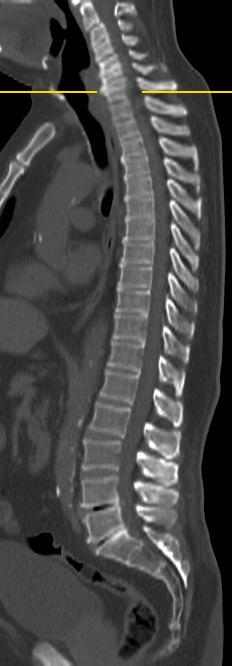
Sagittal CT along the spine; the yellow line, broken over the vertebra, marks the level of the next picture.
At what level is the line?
Level: C7.
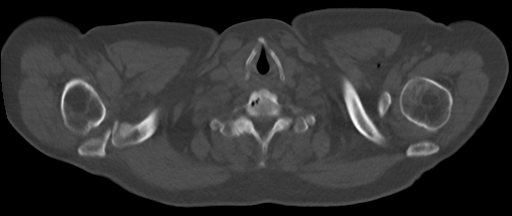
Transverse CT slice, bone window.
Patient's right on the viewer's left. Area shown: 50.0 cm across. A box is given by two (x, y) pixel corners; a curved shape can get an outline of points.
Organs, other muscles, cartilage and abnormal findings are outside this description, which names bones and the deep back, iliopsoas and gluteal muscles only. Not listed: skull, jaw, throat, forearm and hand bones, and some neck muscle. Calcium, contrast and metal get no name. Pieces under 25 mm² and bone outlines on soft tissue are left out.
| Structure | Location |
|---|---|
| C7 vertebra | (234, 90)-(280, 115) and outline (278, 119) (281, 122) (288, 119) (291, 121) (287, 127) (271, 136) (265, 154) (261, 152) (260, 144) (251, 132) (238, 132) (240, 127) (253, 125) (262, 138) (268, 134) and (291, 105)-(302, 112) |
| part of T1 | (220, 116)-(251, 137) and (294, 118)-(307, 132) |
| left 1st rib | (307, 115)-(314, 123) |
| right 1st rib | (211, 119)-(220, 127) |
| left clavicle | outline (343, 78) (351, 83) (365, 113) (385, 137) (383, 143) (368, 138) (354, 124) (343, 92) |
| right clavicle | (111, 108)-(159, 145) |
| left humerus | (399, 76)-(452, 131) |
| right humerus | (60, 78)-(106, 136) |
| left scapula | (407, 141)-(437, 156) and (378, 93)-(390, 117) |
| right scapula | (78, 130)-(110, 156) |
| left deep back muscles (part) | (271, 132)-(305, 164) |
| right deep back muscles (part) | (220, 136)-(254, 164) |